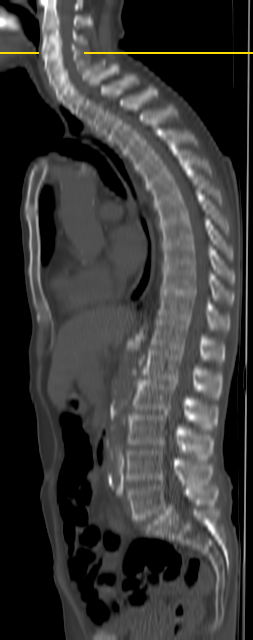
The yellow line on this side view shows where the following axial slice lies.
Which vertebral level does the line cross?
The line runs through the body of C4.
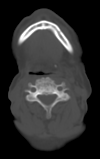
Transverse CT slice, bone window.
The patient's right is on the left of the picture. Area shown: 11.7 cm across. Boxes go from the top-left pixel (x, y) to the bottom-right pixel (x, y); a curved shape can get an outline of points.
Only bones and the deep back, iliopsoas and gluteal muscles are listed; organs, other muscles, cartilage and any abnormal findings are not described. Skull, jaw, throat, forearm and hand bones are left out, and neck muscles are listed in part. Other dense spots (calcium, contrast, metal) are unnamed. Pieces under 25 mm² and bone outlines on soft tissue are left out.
Structures:
C4: (26, 78) to (69, 118)